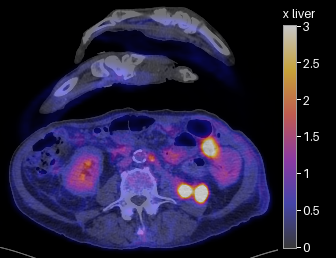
[18F]FDG PET/CT, axial view; PET fused with CT.
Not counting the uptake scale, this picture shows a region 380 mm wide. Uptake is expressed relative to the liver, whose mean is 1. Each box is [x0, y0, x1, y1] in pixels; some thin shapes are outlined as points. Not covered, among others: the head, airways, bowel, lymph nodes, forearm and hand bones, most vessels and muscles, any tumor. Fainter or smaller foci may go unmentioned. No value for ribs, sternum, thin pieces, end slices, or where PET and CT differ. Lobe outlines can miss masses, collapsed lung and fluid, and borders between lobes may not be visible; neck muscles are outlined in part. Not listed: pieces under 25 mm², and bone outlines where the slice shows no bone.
Abdomen.
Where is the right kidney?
At [60, 146, 103, 197].
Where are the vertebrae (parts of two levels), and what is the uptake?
Outline 136,168 147,169 155,179 157,194 160,197 172,199 175,203 169,201 160,203 156,213 153,213 147,204 142,205 139,212 135,207 129,207 125,212 126,219 123,218 122,210 118,205 103,210 121,198 122,178 127,171 and [145, 205, 151, 213] and [126, 209, 132, 219] and [138, 228, 141, 233]; mean uptake 0.7 times the liver's.
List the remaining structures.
Inferior vena cava: [118, 158, 131, 167]
Aorta: [133, 150, 145, 161]; mean uptake 0.8 times the liver's
Right deep back muscles: [90, 213, 137, 243]; mean uptake 0.3 times the liver's
Left deep back muscles: [147, 206, 193, 242]; mean uptake 0.4 times the liver's
Left psoas: [158, 169, 186, 198]; mean uptake 0.6 times the liver's
Right psoas: [96, 176, 117, 203]; mean uptake 0.3 times the liver's
There is increased uptake outside the named organs at [201, 138, 218, 157] (peak above 3 times the liver's mean, the top of the scale). Uptake is also increased at [177, 183, 207, 202] (peak above 3 times the liver's mean, the top of the scale).